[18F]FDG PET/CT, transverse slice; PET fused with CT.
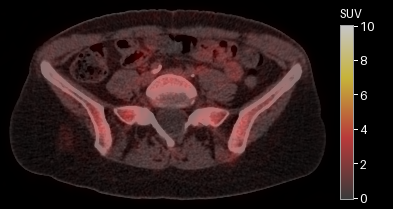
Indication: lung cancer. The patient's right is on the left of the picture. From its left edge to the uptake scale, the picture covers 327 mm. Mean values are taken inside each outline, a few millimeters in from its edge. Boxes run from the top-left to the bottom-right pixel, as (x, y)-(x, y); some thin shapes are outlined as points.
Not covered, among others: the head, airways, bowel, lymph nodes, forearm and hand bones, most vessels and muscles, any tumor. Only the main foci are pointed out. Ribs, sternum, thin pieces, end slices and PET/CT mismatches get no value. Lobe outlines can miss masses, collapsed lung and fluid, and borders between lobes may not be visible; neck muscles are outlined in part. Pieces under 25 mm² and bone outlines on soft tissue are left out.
Level of the iliac crests.
| Structure | Location | Uptake |
|---|---|---|
| left iliac artery | (187, 67)-(196, 77) | - |
| right iliac artery | (150, 62)-(161, 72) | - |
| left iliac vein | (170, 69)-(189, 77) | - |
| right iliac vein | (140, 72)-(153, 83) | - |
| left deep back muscles | (177, 135)-(224, 168) | SUVmean 0.7 |
| right deep back muscles | (116, 130)-(166, 166) | SUVmean 0.7 |
| left gluteus medius | outline (288, 92) (290, 100) (283, 114) (261, 137) (251, 138) (256, 119) | SUVmean 0.6 |
| right gluteus medius | outline (51, 87) (56, 87) (81, 105) (92, 124) (90, 131) (70, 109) (60, 103) | SUVmean 1.0 |
| left psoas | (197, 69)-(233, 98) | SUVmean 0.9 |
| right psoas | (107, 70)-(139, 97) | SUVmean 0.9 |
| right iliacus | (79, 87)-(98, 100) | - |
| left ilium | outline (296, 62) (301, 65) (299, 77) (253, 119) (242, 152) (230, 151) (228, 141) (239, 113) (273, 89) | SUVmean 1.9 |
| right ilium | outline (43, 59) (66, 82) (101, 105) (112, 138) (106, 155) (100, 154) (94, 146) (96, 130) (85, 107) (40, 71) | SUVmean 1.8 |
| sacrum | outline (125, 105) (147, 107) (162, 131) (172, 139) (173, 146) (167, 145) (152, 124) (136, 121) (130, 124) (119, 118) (114, 109) and (183, 107)-(229, 132) and (153, 101)-(193, 108) | SUVmean 2.1 |
| vertebra | (147, 75)-(196, 97) | SUVmean 2.4 |